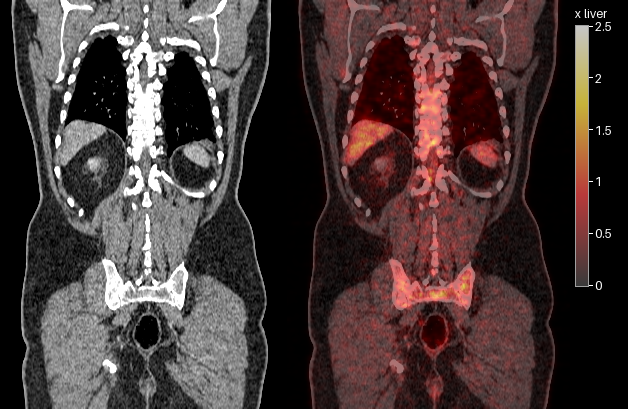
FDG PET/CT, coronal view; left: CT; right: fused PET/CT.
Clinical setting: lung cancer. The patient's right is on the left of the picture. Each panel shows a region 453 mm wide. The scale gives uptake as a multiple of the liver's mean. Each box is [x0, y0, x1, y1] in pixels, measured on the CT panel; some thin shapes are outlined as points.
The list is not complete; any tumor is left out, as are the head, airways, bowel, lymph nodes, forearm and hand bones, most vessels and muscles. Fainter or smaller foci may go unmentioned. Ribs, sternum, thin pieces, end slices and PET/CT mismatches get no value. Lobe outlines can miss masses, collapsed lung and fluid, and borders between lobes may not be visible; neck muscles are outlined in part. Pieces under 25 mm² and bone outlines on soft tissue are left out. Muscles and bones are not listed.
The plane lies in the back part of the trunk.
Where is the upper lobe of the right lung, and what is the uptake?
At [78, 36, 121, 74]; about 0.3 x liver.
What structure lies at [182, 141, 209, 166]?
Spleen, about 0.8 x liver.
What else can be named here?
Lower lobe of the left lung: [161, 53, 214, 155]; about 0.3 x liver
Liver: [60, 120, 106, 164]; here 1.1 times the whole liver's mean
Right kidney: [87, 158, 100, 170]
Lower lobe of the right lung: [66, 58, 126, 138]; about 0.3 x liver